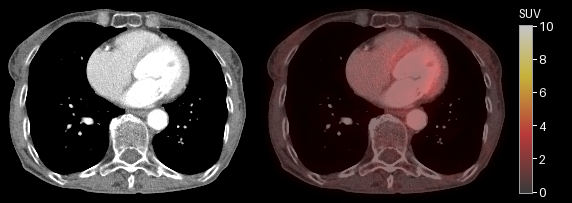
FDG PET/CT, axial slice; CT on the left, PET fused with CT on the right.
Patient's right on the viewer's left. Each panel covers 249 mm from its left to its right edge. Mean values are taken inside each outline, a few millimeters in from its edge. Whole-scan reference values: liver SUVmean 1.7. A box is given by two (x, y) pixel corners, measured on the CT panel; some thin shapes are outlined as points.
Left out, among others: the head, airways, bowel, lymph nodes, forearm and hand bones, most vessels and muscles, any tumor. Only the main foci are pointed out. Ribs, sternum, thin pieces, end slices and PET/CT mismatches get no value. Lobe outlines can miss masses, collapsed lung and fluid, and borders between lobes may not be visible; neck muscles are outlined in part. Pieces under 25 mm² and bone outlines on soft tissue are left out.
Thoracic level.
Anatomy and uptake:
- Left lower lobe: (153, 69)-(226, 173); SUVmean 0.4, well below the liver
- Right lower lobe: (27, 80)-(123, 173); SUVmean 0.4, well below the liver
- Right middle lobe: (28, 23)-(124, 88); SUVmean 0.3, well below the liver
- Left upper lobe: outline (162, 29) (178, 29) (200, 40) (214, 54) (220, 68) (211, 68) (188, 84) (190, 59) (187, 52) (177, 39); SUVmean 0.3, well below the liver
- Myocardium: outline (161, 40) (180, 45) (189, 59) (189, 78) (177, 95) (165, 93) (178, 79) (181, 70) (175, 51) (164, 48) (133, 67) (142, 51); SUVmean 1.9, similar to the liver
- Left atrium: (121, 79)-(164, 105); SUVmean 1.7, similar to the liver
- Right atrium: (85, 46)-(129, 99); SUVmean 1.4, below the liver
- Left ventricle: (134, 49)-(180, 91); SUVmean 1.9, similar to the liver
- Right ventricle: (113, 29)-(161, 67); SUVmean 1.5, similar to the liver
- Aorta: (147, 109)-(167, 130); SUVmean 1.6, similar to the liver
- Left deep back muscles: (136, 174)-(173, 190); SUVmean 0.7
- Right deep back muscles: (87, 172)-(126, 188); SUVmean 0.7
- Sternum: (114, 13)-(140, 26)
- Vertebrae (parts of two levels): (101, 114)-(160, 176) and (128, 174)-(133, 185); SUVmean 1.0
- Right ribs: (25, 48)-(38, 64) and (21, 85)-(26, 104) and (24, 119)-(29, 138) and (28, 145)-(38, 164) and (79, 165)-(97, 176) and (50, 172)-(66, 184)
- Left ribs: (215, 52)-(224, 64) and (225, 74)-(230, 87) and (227, 97)-(232, 111) and (224, 125)-(227, 141) and (158, 163)-(182, 178) and (199, 165)-(217, 179)